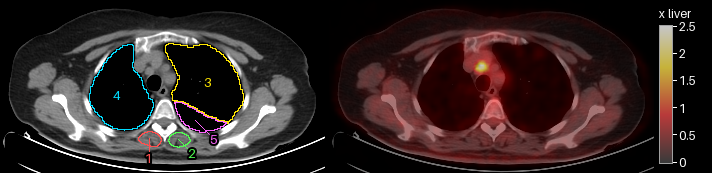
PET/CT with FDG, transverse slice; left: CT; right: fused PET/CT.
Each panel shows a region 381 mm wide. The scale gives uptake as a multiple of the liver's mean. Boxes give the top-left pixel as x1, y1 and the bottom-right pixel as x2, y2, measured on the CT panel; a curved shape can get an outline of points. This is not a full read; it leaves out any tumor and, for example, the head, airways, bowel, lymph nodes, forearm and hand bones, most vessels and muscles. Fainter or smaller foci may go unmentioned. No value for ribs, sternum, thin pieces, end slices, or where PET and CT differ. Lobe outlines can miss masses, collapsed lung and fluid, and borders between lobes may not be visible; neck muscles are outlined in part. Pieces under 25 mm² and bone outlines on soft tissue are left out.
Thoracic level.
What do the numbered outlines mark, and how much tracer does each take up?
1: right deep back muscles, mean uptake 0.3 times the liver's
2: left deep back muscles, mean uptake 0.4 times the liver's
3: left upper lobe, mean uptake 0.2 times the liver's
4: right upper lobe, mean uptake 0.2 times the liver's
5: left lower lobe, mean uptake 0.2 times the liver's
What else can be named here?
Left scapula: outline 264,105 272,105 275,110 265,114 245,136 246,145 239,146 234,142 217,145 221,140 236,136 251,126
Right scapula: outline 54,94 64,95 69,113 81,124 100,130 105,139 86,131 82,131 78,138 72,138 70,135 74,127 62,105 52,98
Sternum: x1=144 y1=31 x2=187 y2=47
Vertebrae (parts of two levels): x1=153 y1=100 x2=174 y2=119 and x1=152 y1=123 x2=160 y2=128 and x1=168 y1=123 x2=175 y2=128 and x1=152 y1=127 x2=175 y2=139; mean uptake 0.7 times the liver's
Right ribs: x1=94 y1=55 x2=106 y2=73 and x1=84 y1=99 x2=91 y2=113 and x1=101 y1=126 x2=114 y2=135
Left ribs: x1=228 y1=55 x2=240 y2=75 and x1=243 y1=95 x2=248 y2=109 and x1=220 y1=121 x2=236 y2=134
A focus of increased uptake lies in the chest, near the midline, at x1=146 y1=62 x2=158 y2=71; peak above 2.5 times the liver's mean, the top of the scale.